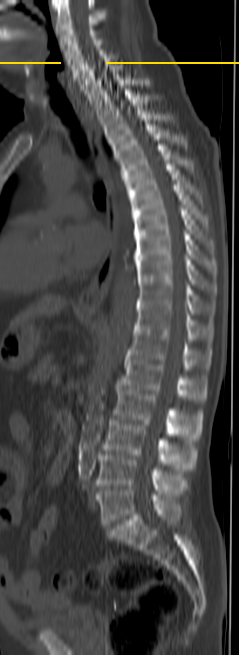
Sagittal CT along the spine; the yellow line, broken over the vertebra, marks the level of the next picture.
The line crosses the C5 vertebral body.
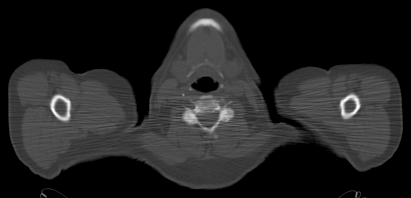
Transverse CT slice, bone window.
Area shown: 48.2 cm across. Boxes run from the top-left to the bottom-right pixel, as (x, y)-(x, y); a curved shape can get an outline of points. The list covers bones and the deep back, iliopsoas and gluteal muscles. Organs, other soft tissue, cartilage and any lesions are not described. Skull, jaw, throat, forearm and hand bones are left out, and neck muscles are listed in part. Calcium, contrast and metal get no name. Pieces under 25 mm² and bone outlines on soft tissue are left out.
Anatomy:
Part of C4: (200, 95)-(212, 100)
C5: outline (222, 98) (226, 103) (231, 102) (226, 106) (232, 110) (232, 116) (227, 121) (218, 123) (213, 131) (216, 137) (210, 136) (198, 123) (188, 123) (181, 117) (185, 108) (195, 108) (192, 102)
Part of C6: (220, 111)-(227, 115)
Left humerus: (340, 93)-(360, 118)
Right humerus: (49, 93)-(70, 121)
Left paraspinal muscles (part): (217, 135)-(230, 148)
Right paraspinal muscles (part): (181, 136)-(198, 152)